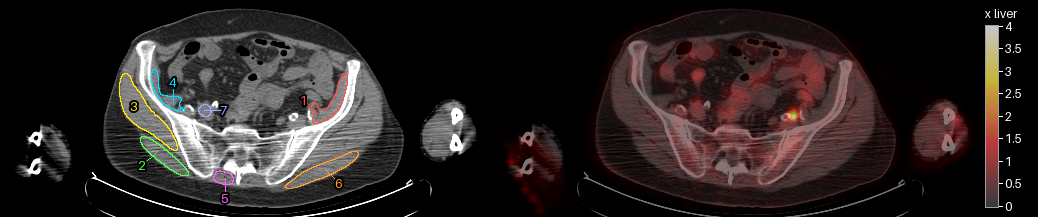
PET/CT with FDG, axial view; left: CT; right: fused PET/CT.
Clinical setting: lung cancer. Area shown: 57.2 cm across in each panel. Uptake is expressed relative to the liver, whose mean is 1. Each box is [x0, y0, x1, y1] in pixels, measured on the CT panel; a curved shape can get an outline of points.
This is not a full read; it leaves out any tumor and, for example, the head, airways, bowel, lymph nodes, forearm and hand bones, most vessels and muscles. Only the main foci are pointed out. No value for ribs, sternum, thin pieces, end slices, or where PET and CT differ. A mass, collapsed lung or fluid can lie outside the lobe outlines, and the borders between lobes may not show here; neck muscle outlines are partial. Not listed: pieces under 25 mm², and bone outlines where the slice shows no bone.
Pelvis.
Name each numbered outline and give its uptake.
1: left iliopsoas, mean uptake 0.2 times the liver's
2: right gluteus maximus, mean uptake 0.2 times the liver's
3: right gluteus medius, mean uptake 0.2 times the liver's
4: right iliopsoas
5: right deep back muscles, mean uptake 0.4 times the liver's
6: left gluteus maximus, mean uptake 0.2 times the liver's
7: right iliac vein
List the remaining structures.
Left iliac artery: [307, 108, 315, 119]
Right iliac artery: [189, 106, 195, 112]
Left iliac vein: [288, 116, 305, 128]
Left deep back muscles: [243, 175, 263, 187]
Left gluteus medius: outline 367,80 374,84 379,96 379,121 374,133 363,142 335,150 306,164 308,157 324,140 358,113 365,100; mean uptake 0.3 times the liver's
Left gluteus minimus: outline 360,72 365,77 361,102 347,123 330,132 330,128 349,111
Right gluteus minimus: [134, 59, 142, 90] and [148, 99, 154, 107]
Left ilium: outline 351,60 359,62 359,68 348,111 322,133 309,154 289,177 276,184 269,184 266,180 291,146 294,133 329,120 341,108 349,78 347,63; mean uptake 0.6 times the liver's
Right ilium: outline 143,41 150,41 154,45 149,69 152,90 164,106 192,122 190,124 194,137 201,146 207,170 210,172 206,177 196,174 188,166 170,120 140,82 141,60 136,47; mean uptake 0.5 times the liver's
Sacrum: [192, 122, 293, 183]; mean uptake 0.4 times the liver's
There is also increased uptake at [297, 110, 305, 119] (peak uptake 3.7 times the liver's mean).